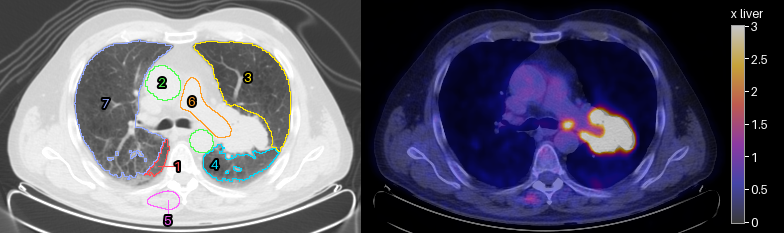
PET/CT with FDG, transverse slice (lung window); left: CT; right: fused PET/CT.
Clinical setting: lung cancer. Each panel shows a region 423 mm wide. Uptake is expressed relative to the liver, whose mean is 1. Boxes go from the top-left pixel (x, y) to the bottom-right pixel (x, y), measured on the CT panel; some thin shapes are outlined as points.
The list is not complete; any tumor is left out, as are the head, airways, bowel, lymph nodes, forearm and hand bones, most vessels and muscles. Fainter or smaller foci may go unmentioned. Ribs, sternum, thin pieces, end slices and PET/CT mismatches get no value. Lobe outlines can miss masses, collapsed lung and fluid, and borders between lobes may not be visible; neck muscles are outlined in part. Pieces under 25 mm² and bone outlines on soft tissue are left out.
The slice passes through the chest.
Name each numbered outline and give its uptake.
1: lower lobe of the right lung
2: aorta, about 0.8 x liver
3: upper lobe of the left lung, about 0.2 x liver
4: lower lobe of the left lung, about 0.4 x liver
5: right paraspinal muscles, about 0.9 x liver
6: pulmonary artery, about 0.8 x liver away from the focus
7: upper lobe of the right lung, about 0.3 x liver
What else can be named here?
Left paraspinal muscles: (189, 190) to (217, 208); about 0.5 x liver
Left scapula: outline (318, 147) (322, 147) (322, 151) (317, 157) (312, 160) (306, 160) (292, 179) (277, 187) (282, 180) (293, 176) (299, 169) (303, 159)
Right scapula: outline (46, 147) (55, 151) (68, 164) (72, 173) (77, 178) (92, 183) (93, 187) (76, 179) (62, 160) (58, 158) (51, 159) (45, 156) (43, 149)
Sternum: (166, 31) to (196, 43)
Vertebrae (parts of two levels): (168, 144) to (196, 174) and (188, 179) to (196, 185) and (170, 181) to (178, 186) and (168, 184) to (196, 198); about 0.7 x liver
Right ribs: (69, 62) to (83, 91) and (68, 120) to (80, 148) and (84, 163) to (104, 186) and (138, 171) to (171, 195)
Left ribs: (238, 34) to (253, 40) and (274, 50) to (292, 77) and (290, 108) to (299, 133) and (269, 155) to (288, 182) and outline (198, 172) (201, 173) (202, 177) (209, 184) (240, 195) (227, 196) (212, 191) (196, 178)
An area of increased uptake lies in the left lung field, in or next to the upper lobe of the left lung, covering (214, 106) to (271, 155); peak above the display maximum of 3 x liver. Focal uptake at the edge of the pulmonary artery, at (195, 121) to (208, 129): peak above the display maximum of 3 x liver.